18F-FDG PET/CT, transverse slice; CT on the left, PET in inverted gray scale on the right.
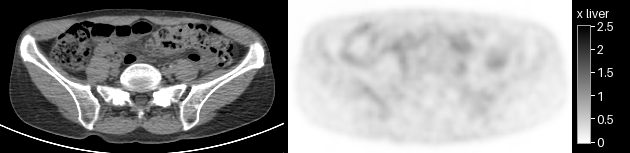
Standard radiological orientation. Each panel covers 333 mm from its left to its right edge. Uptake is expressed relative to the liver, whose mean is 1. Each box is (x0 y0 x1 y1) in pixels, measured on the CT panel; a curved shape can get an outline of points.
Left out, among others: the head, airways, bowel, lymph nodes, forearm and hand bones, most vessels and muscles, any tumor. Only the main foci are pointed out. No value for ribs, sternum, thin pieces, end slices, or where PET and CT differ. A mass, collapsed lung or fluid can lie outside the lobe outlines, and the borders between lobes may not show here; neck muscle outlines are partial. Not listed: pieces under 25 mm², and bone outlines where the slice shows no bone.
The slice passes through the pelvis.
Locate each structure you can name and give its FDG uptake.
The left iliac artery is at (169 64 172 69). Right iliac artery: (112 58 118 64). Left iliac vein: (161 68 171 76). Right iliac vein at (111 65 118 75). Left deep back muscles (145 111 178 133): mean uptake 0.3 times the liver's. The right deep back muscles are at (98 108 136 133), mean uptake 0.3 times the liver's. Right gluteus maximus: (66 116 73 120). The left gluteus medius is at outline 249,70 254,71 254,77 235,99 211,114 203,113 204,105 219,89, mean uptake 0.3 times the liver's. The right gluteus medius is at outline 29,63 66,91 75,106 73,114 54,103 39,89 28,72, mean uptake 0.4 times the liver's. The left psoas is at (172 60 196 80), mean uptake 0.4 times the liver's. The left iliacus is at (198 69 226 83). The right psoas is at (86 56 109 81), mean uptake 0.3 times the liver's. Right iliacus: (58 68 79 81). Left ilium outline 255,43 262,49 262,65 247,70 212,92 201,105 195,124 184,129 180,105 192,88 209,83 236,69: mean uptake 0.5 times the liver's. Right ilium outline 26,35 33,38 37,51 61,76 75,84 89,87 99,106 97,117 90,129 79,120 76,103 67,89 46,71 23,58 20,46: mean uptake 0.5 times the liver's. The sacrum is at (153 85 185 103) and (97 86 128 102). Vertebra: (121 64 160 82).